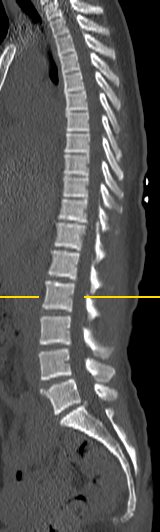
The yellow line on this side view shows where the following axial slice lies.
The line crosses the L2 vertebral body.
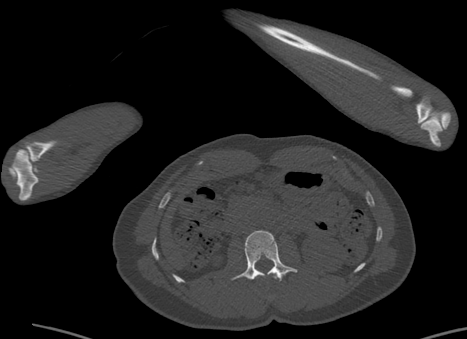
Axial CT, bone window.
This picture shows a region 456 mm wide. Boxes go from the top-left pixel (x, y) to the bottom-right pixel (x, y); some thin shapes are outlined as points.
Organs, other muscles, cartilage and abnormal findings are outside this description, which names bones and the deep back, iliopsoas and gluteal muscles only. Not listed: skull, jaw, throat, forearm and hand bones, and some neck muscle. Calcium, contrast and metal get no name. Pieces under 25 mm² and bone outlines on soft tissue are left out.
Labeled structures:
- L2 vertebra: outline (258, 230) (271, 233) (280, 263) (296, 271) (286, 272) (280, 280) (276, 272) (268, 274) (274, 261) (261, 257) (254, 262) (254, 269) (263, 274) (232, 280) (246, 271) (248, 259) (244, 244) (246, 238)
- Left 10th rib: (366, 192) to (374, 206)
- Left 11th rib: (377, 227) to (382, 241)
- Left 12th rib: (354, 262) to (364, 272)
- Right 10th rib: (158, 193) to (170, 207)
- Right 11th rib: (152, 238) to (157, 260)
- Right 12th rib: (172, 275) to (183, 281)
- Left humerus: (421, 111) to (442, 146)
- Right humerus: (11, 149) to (37, 199)
- Left deep back muscles: (275, 273) to (340, 309)
- Right deep back muscles: (192, 281) to (265, 315)
- Left psoas: (280, 236) to (299, 261)
- Right psoas: (228, 239) to (242, 269)